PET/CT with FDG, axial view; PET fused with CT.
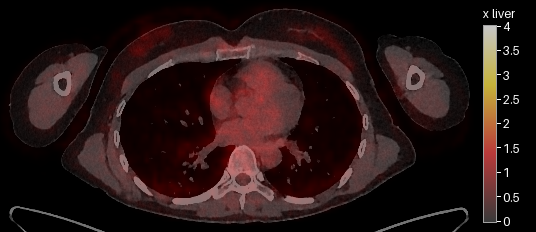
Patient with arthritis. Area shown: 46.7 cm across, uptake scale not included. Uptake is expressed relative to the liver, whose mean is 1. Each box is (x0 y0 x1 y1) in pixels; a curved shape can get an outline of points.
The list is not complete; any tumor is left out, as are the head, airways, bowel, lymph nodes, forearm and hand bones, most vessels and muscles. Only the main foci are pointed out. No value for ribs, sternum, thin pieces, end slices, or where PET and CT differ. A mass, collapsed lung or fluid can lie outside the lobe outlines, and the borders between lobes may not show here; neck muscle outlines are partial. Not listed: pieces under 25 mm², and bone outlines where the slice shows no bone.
The slice passes through the chest.
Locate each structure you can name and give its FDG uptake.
Lower lobe of the left lung: (265 135 358 196). Lower lobe of the right lung: (124 131 234 196). Middle lobe of the right lung: (119 70 214 147). Upper lobe of the left lung (285 58 361 146): about 0.2 x liver. Upper lobe of the right lung: (162 59 235 78). The heart muscle is at (258 82 305 125), about 0.5 x liver. Left atrium, (221 111 282 142), about 0.8 x liver. Right atrium, (209 85 231 118), about 0.8 x liver. The left ventricle is at (254 96 293 119), about 0.8 x liver. The right ventricle is at (238 62 286 93), about 0.8 x liver. Aorta (261 147 281 167) and (236 99 251 114): about 0.8 x liver. The left paraspinal muscles are at (246 194 285 212), about 0.3 x liver. The right paraspinal muscles are at (204 193 237 210), about 0.4 x liver. Left humerus, (407 65 424 89), about 0.2 x liver. Right humerus (53 70 71 95): about 0.2 x liver. Sternum at (217 47 251 59). Vertebrae (parts of two levels) at (214 145 273 199) and (240 196 245 209). Right ribs at (147 60 173 76) and (117 100 125 116) and (114 131 119 147) and (120 156 128 172) and outline 225,171 228,173 228,178 212,196 202,201 186,204 174,202 174,199 195,197 210,190 222,178 and (134 177 151 195). Left ribs at (297 53 317 64) and (346 82 359 99) and (363 114 367 128) and (358 140 365 158) and (338 168 351 187) and (257 172 275 194) and (281 195 313 203).